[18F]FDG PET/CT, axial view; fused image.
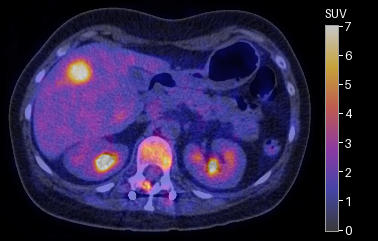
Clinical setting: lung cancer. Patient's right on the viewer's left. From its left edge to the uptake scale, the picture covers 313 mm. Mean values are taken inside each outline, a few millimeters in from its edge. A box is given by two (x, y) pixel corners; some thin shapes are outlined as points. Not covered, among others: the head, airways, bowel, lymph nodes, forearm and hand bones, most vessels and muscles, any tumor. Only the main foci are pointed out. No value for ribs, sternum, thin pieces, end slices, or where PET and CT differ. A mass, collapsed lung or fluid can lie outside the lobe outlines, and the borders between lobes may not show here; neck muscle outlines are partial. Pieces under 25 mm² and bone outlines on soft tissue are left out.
Abdomen.
The gallbladder is at (130, 68)-(146, 86). The left kidney is at (184, 139)-(246, 187), SUVmean 2.5. Right kidney, (62, 139)-(128, 180), SUVmean 2.6. The liver is at (33, 40)-(169, 158), SUVmean 2.1. Pancreas (158, 88)-(211, 115): SUVmean 1.5. Stomach (175, 40)-(260, 90): SUVmean 0.8. Aorta, (161, 120)-(180, 138), SUVmean 1.3. The inferior vena cava is at (136, 110)-(157, 121). Portal and splenic vein at (187, 104)-(194, 109). The left deep back muscles are at (158, 193)-(217, 215), SUVmean 1.2. The right deep back muscles are at (90, 187)-(143, 209), SUVmean 1.1. Vertebrae (parts of two levels), (129, 136)-(172, 189) and (141, 182)-(164, 209), SUVmean 4.4. The right ribs are at (36, 70)-(44, 81) and (25, 104)-(31, 118) and (36, 156)-(51, 172) and (96, 184)-(112, 190). Left ribs at (276, 56)-(285, 67) and (287, 82)-(294, 93) and (289, 127)-(294, 139) and (255, 171)-(271, 184) and (195, 191)-(212, 198).
Increased uptake in or close to the left kidney lies at (206, 158)-(219, 176) and (227, 153)-(231, 161); brightest of these: peak above SUV 7, the top of the scale. Increased uptake in or close to the right kidney lies at (94, 153)-(117, 172); peak above SUV 7, the top of the scale.
There is also increased uptake at (66, 59)-(91, 83) (peak above SUV 7, the top of the scale).